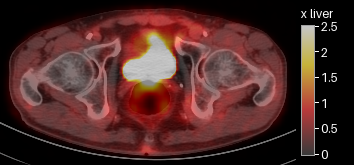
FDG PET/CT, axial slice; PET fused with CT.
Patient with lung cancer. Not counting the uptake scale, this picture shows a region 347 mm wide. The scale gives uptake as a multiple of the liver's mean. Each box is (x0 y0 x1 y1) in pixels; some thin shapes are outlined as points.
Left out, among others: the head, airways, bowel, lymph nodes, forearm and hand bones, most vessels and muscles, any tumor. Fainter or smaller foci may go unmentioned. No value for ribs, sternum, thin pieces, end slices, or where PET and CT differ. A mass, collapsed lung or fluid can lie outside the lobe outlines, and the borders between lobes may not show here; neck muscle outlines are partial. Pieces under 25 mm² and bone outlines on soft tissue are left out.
Pelvic level.
On this slice:
Bladder: (123 49 173 71); peak above the display maximum of 2.5 x liver
Left femoral artery: (203 28 209 36)
Right femoral artery: (86 33 91 38)
Left external iliac or femoral vein: (189 26 202 39)
Right external iliac or femoral vein: (92 32 100 42)
Left gluteus maximus: (166 107 269 143); about 0.4 x liver
Right gluteus maximus: (29 104 132 142); about 0.3 x liver
Right gluteus medius: (20 65 23 70)
Left iliopsoas muscle: (211 28 238 46); about 0.5 x liver
Right iliopsoas muscle: (56 32 82 46); about 0.4 x liver
Left acetabulum, superior pubic ramus and ischium: (175 37 220 122); about 0.4 x liver
Right acetabulum, superior pubic ramus and ischium: (75 39 120 120); about 0.3 x liver
Left femur: (203 49 274 105); about 0.2 x liver
Right femur: (20 51 94 105); about 0.1 x liver
Increased uptake in or close to the bladder lies at (123 35 175 86); peak above the display maximum of 2.5 x liver.